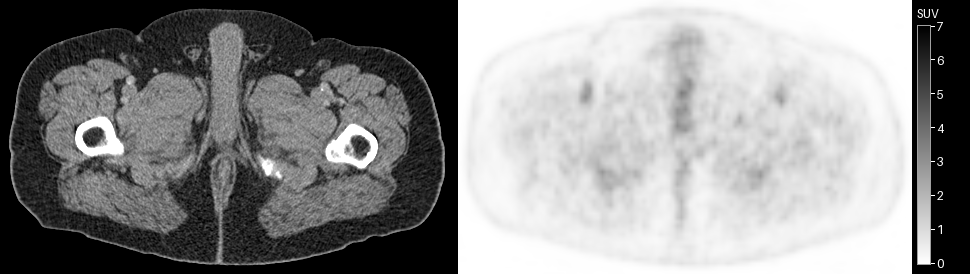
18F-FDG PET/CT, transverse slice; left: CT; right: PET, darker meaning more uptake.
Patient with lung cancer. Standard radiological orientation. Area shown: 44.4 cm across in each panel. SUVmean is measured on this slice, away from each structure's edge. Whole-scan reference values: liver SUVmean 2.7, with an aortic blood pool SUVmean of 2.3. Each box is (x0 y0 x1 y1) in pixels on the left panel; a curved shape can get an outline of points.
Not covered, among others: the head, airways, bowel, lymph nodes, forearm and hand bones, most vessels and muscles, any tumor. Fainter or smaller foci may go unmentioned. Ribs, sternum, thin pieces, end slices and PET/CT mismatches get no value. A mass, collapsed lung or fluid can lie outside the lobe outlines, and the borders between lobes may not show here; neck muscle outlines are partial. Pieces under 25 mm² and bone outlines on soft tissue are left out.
Pelvis.
| Structure | Location | Uptake |
|---|---|---|
| left gluteus maximus | (263 177 387 235) | SUVmean 0.8 |
| right gluteus maximus | (64 173 180 229) | SUVmean 0.8 |
| left ischium | (258 157 280 176) | - |
| left femur | (326 123 377 167) | SUVmean 1.1 |
| right femur | (75 116 122 155) | SUVmean 1.0 |